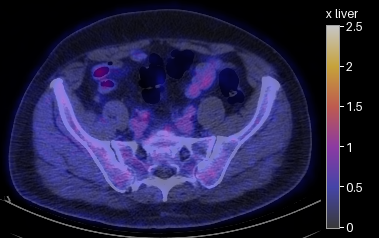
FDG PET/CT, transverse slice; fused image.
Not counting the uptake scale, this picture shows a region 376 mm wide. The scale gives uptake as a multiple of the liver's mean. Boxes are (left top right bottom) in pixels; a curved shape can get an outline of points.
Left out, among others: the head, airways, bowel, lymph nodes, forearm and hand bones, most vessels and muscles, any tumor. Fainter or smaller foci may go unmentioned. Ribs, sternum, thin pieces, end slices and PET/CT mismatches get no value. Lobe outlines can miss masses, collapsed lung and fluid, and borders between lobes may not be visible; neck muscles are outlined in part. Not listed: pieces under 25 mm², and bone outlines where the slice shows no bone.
Pelvic level.
Outlined structures:
- Left iliac artery: (184 106 194 115)
- Right iliac artery: (139 110 146 117)
- Left iliac vein: (174 116 193 132); mean uptake 0.7 times the liver's
- Right iliac vein: (129 119 141 131)
- Left deep back muscles: (171 185 197 201); mean uptake 0.3 times the liver's
- Right deep back muscles: (134 187 160 202); mean uptake 0.3 times the liver's
- Left gluteus maximus: outline 276,156 279,164 264,183 227,199 212,198 216,191 234,179; mean uptake 0.3 times the liver's
- Right gluteus maximus: (36 161 118 205); mean uptake 0.4 times the liver's
- Left gluteus medius: outline 281,100 288,107 290,121 285,142 243,170 230,173 232,161 265,130; mean uptake 0.3 times the liver's
- Right gluteus medius: (33 107 98 178); mean uptake 0.5 times the liver's
- Right gluteus minimus: outline 49,96 52,97 63,123 76,143 63,135 57,128 48,102
- Left iliopsoas: (197 90 259 134); mean uptake 0.2 times the liver's
- Right iliopsoas: (71 98 128 139); mean uptake 0.4 times the liver's
- Left ilium: outline 263,77 270,77 279,85 268,115 238,147 221,180 213,187 205,187 197,176 200,167 211,156 217,137 236,134 253,119 261,96; mean uptake 0.6 times the liver's
- Right ilium: outline 58,78 78,124 94,138 110,143 116,161 128,177 129,186 125,191 117,191 107,182 88,150 66,128 56,96 50,87 51,82; mean uptake 0.6 times the liver's
- Sacrum: (112 130 214 199); mean uptake 0.6 times the liver's